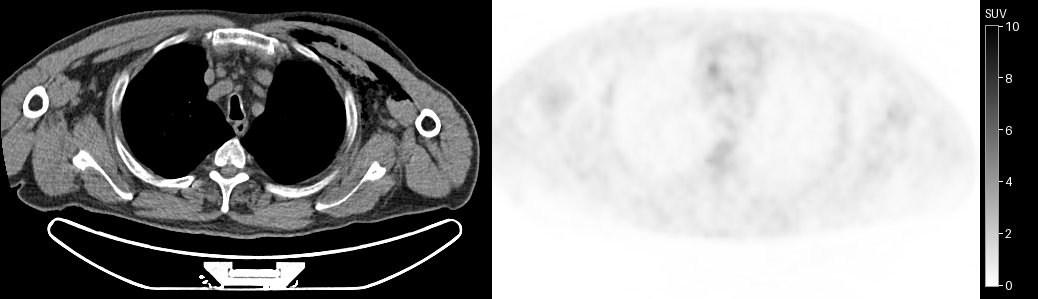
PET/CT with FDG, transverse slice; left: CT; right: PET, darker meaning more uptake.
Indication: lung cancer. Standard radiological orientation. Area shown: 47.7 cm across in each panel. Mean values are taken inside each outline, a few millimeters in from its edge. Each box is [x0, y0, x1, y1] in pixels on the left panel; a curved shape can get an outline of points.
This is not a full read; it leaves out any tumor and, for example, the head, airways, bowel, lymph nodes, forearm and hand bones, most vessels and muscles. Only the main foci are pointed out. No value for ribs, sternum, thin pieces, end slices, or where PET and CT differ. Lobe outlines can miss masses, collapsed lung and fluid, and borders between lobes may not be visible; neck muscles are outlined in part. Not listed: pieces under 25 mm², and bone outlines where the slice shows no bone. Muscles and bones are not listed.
Chest.
[{"structure": "left lower lobe", "location": "[268, 166, 322, 182]"}, {"structure": "left upper lobe", "location": "[244, 64, 344, 171]", "uptake": "SUVmean 0.4"}, {"structure": "right upper lobe", "location": "[123, 46, 233, 177]", "uptake": "SUVmean 0.4"}]